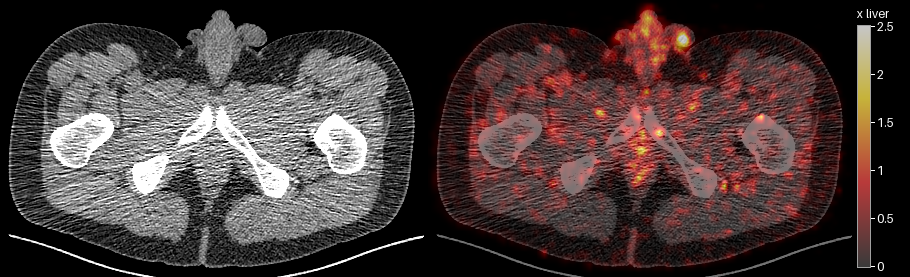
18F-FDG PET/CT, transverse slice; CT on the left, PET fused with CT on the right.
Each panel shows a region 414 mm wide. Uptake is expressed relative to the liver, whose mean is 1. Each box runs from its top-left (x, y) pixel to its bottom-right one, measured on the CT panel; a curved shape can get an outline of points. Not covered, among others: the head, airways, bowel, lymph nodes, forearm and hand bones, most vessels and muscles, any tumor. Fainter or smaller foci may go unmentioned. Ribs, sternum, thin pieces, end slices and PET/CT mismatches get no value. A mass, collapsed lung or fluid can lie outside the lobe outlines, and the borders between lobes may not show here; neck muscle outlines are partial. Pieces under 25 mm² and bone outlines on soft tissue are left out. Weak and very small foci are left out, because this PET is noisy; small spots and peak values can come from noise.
The slice passes through the pelvis.
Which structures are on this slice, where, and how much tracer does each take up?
| Structure | Location | Uptake |
|---|---|---|
| left gluteus maximus | (229, 176) to (374, 241) | about 0.2 x liver |
| right gluteus maximus | (45, 167) to (186, 237) | about 0.2 x liver |
| right iliopsoas muscle | (95, 90) to (115, 110) | about 0.3 x liver |
| left ischium and pubis | outline (221, 104) (258, 157) (286, 171) (288, 186) (281, 197) (265, 194) (255, 171) (216, 127) (216, 111) | about 0.3 x liver |
| right ischium | (132, 153) to (171, 194) | about 0.2 x liver |
| right pubis | (175, 105) to (212, 149) | about 0.5 x liver |
| left femur | (313, 114) to (367, 174) | about 0.2 x liver |
| right femur | (50, 113) to (113, 167) | about 0.2 x liver |
There is also increased uptake at (250, 34) to (258, 44) (peak above the display maximum of 2.5 x liver), outside the named organs.